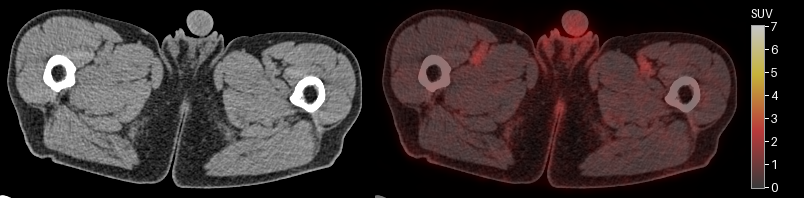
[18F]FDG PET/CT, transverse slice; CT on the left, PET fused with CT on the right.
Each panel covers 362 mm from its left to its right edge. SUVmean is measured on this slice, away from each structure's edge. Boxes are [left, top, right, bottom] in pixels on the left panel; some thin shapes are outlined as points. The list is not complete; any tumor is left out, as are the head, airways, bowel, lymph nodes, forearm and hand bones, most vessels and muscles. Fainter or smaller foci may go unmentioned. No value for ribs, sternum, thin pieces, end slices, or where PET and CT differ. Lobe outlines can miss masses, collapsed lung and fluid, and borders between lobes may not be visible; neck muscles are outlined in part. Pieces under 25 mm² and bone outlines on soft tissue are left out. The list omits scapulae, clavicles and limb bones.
Level of the upper thighs, below the pelvic bones.
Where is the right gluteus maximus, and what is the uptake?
At [47, 109, 134, 164]; SUVmean about 0.5.
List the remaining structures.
Left gluteus maximus: [210, 122, 315, 175]; SUVmean about 0.5